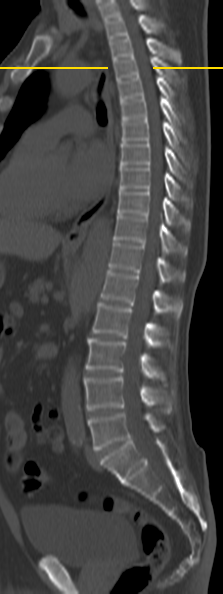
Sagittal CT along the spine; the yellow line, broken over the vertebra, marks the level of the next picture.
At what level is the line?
Level: T4.
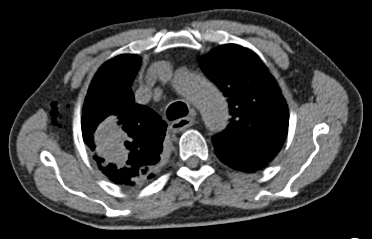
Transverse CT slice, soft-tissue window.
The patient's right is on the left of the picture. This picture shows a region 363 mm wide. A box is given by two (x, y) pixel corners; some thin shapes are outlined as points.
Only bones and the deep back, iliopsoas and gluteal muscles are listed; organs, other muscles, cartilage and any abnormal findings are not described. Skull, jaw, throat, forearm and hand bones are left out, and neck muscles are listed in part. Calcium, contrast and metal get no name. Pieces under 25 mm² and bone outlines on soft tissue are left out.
T4 vertebra at (179, 130)-(207, 160) and (178, 167)-(214, 189). Left 2nd rib: (222, 33)-(266, 63). Left 3rd rib at (285, 114)-(295, 149). Left 4th rib at (259, 167)-(278, 181). Right 2nd rib at (108, 46)-(130, 58). Right 3rd rib: outline (76, 111) (80, 116) (81, 140) (90, 167) (82, 158) (81, 151) (74, 140) (73, 128). Right 4th rib: (99, 182)-(124, 197). Right 5th rib at (141, 174)-(169, 195). The sternum is at (156, 30)-(200, 51). The left scapula is at outline (321, 123) (326, 124) (328, 130) (317, 136) (316, 153) (291, 183) (290, 189) (295, 193) (290, 196) (265, 194) (257, 197) (260, 191) (272, 194) (281, 191) (300, 170) (315, 149) (313, 129). Right scapula: outline (44, 151) (54, 158) (58, 173) (69, 189) (99, 200) (111, 209) (128, 211) (108, 215) (99, 202) (66, 189) (59, 181) (55, 170) (42, 162) (40, 155). The left deep back muscles are at (201, 176)-(229, 198). The right deep back muscles are at (161, 179)-(192, 203).